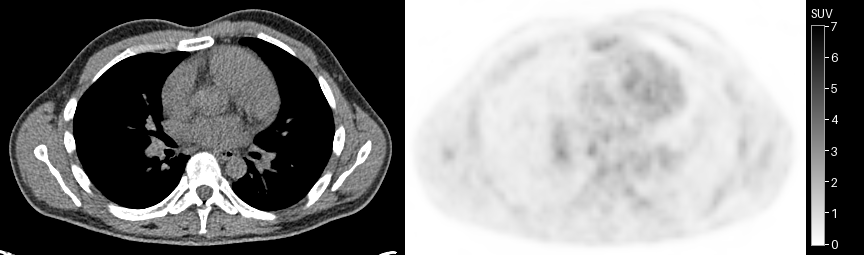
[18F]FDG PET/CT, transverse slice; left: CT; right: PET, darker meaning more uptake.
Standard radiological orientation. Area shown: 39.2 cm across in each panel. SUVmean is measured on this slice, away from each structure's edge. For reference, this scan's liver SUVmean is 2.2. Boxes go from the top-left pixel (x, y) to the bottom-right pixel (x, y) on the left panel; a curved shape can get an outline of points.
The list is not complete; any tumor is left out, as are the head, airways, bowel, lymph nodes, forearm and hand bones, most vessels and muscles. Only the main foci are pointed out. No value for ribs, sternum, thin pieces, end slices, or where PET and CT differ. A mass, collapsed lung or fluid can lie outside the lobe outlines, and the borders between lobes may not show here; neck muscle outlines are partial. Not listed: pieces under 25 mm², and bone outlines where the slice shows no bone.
The slice passes through the chest.
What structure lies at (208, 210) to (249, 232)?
Left deep back muscles, SUVmean about 0.7.
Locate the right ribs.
At (93, 50) to (133, 81) and (65, 100) to (75, 119) and (65, 133) to (75, 152) and (73, 167) to (90, 192) and outline (183, 177) (187, 188) (164, 215) (131, 220) (111, 210) (111, 207) (128, 210) (152, 207) (171, 194).
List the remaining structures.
Right upper lobe: (131, 53) to (185, 63)
Right scapula: outline (39, 145) (45, 146) (49, 162) (79, 201) (79, 205) (65, 192) (48, 165) (35, 155) (34, 150)
Left scapula: outline (367, 142) (370, 142) (370, 149) (365, 159) (355, 166) (342, 182) (333, 189) (339, 177) (353, 166) (360, 149)
Right deep back muscles: (160, 210) to (198, 230); SUVmean about 0.7
Right atrium: (163, 68) to (193, 112); SUVmean about 1.2, below the liver
Left atrium: (188, 114) to (239, 144); SUVmean about 1.5, below the liver
Right middle lobe: (74, 57) to (176, 147); SUVmean about 0.6, well below the liver
Left upper lobe: (240, 37) to (333, 152); SUVmean about 0.5, well below the liver
Right lower lobe: (76, 139) to (187, 209); SUVmean about 0.7, well below the liver
Vertebrae (parts of two levels): outline (203, 153) (215, 159) (218, 173) (210, 172) (210, 180) (218, 185) (222, 200) (232, 205) (235, 212) (228, 212) (216, 201) (206, 204) (214, 188) (205, 183) (195, 187) (201, 203) (191, 201) (184, 209) (171, 212) (190, 192) (191, 182) (201, 181) (202, 174) (208, 172) (209, 164) (204, 169) (196, 166) (188, 169) (190, 160) and (199, 207) to (210, 232)
Left lower lobe: (233, 144) to (330, 210); SUVmean about 0.7, well below the liver
Aorta: (194, 88) to (222, 112) and (225, 157) to (247, 178); SUVmean about 1.6, below the liver
Myocardium: (231, 68) to (276, 116); SUVmean about 2.0, similar to the liver
Right ventricle: (186, 48) to (258, 89); SUVmean about 1.6, below the liver
Sternum: (179, 36) to (213, 50)
Left ribs: (259, 34) to (295, 55) and (320, 77) to (335, 107) and (333, 128) to (344, 155) and (307, 176) to (329, 206) and outline (224, 180) (240, 200) (256, 210) (270, 214) (272, 218) (264, 219) (242, 214) (221, 190)